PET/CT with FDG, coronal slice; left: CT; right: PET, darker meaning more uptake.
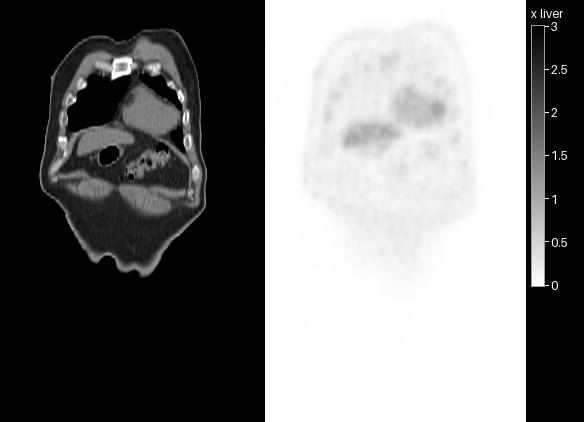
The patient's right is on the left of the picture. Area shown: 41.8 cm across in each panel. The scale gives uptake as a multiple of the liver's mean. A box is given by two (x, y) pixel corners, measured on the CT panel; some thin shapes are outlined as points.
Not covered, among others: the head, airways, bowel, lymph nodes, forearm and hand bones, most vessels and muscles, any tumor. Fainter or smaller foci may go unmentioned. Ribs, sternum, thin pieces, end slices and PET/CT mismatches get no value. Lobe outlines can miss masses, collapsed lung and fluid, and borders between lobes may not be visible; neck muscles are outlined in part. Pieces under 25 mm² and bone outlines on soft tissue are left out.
The plane lies in the front part of the trunk.
[{"structure": "liver", "location": "(77, 128)-(134, 155)", "uptake": "mean uptake on this slice 0.8 times the whole liver's mean"}, {"structure": "right middle lobe", "location": "(68, 84)-(126, 130)", "uptake": "mean uptake 0.2 times the liver's"}, {"structure": "left upper lobe", "location": "outline (141, 75) (144, 75) (145, 78) (163, 78) (166, 87) (170, 91) (174, 91) (177, 99) (173, 99) (172, 96) (169, 99) (163, 93) (158, 93) (154, 87) (150, 87) (146, 80) (143, 80) and (171, 128)-(183, 149)"}, {"structure": "right upper lobe", "location": "(88, 78)-(129, 90)"}, {"structure": "stomach", "location": "(97, 144)-(123, 168)", "uptake": "mean uptake 0.3 times the liver's"}, {"structure": "myocardium", "location": "(166, 109)-(177, 121)"}, {"structure": "right ventricle", "location": "(124, 88)-(168, 130)", "uptake": "mean uptake 0.7 times the liver's"}, {"structure": "sternum", "location": "(112, 56)-(131, 77)"}, {"structure": "left ribs", "location": "(168, 81)-(174, 87) and (178, 91)-(183, 102) and (183, 113)-(188, 124) and (184, 134)-(191, 149)"}]